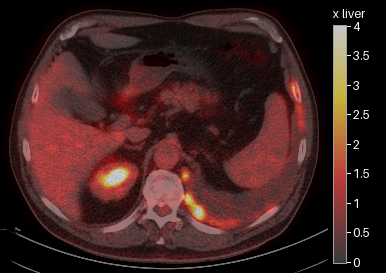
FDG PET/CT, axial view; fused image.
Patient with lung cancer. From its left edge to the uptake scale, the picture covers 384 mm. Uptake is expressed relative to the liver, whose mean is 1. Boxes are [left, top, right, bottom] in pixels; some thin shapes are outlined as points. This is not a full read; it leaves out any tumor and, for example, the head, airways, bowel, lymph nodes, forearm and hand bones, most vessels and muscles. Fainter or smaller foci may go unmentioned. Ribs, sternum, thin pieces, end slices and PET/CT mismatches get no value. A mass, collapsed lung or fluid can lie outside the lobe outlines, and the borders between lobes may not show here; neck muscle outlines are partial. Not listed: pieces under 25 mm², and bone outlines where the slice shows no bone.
The slice passes through the abdomen.
On this slice:
Left adrenal: [201, 149, 213, 161]
Right adrenal: [125, 142, 143, 149]
Gallbladder: outline 67,89 74,91 77,98 82,94 89,96 93,100 90,107 98,107 99,111 91,116 85,112 89,112 91,108 82,106 78,99 70,103 74,107 70,109 68,107 70,101 66,97
Right kidney: [90, 162, 138, 200]; about 3.2 x liver
Liver: [29, 52, 131, 218] and [90, 32, 138, 48] and [71, 100, 97, 111] and [125, 90, 130, 94]; mean uptake on this slice 1.0 times the whole liver's mean
Pancreas: [160, 84, 199, 111]
Spleen: [225, 93, 289, 186]; about 0.9 x liver
Stomach with its contents: [125, 48, 206, 94]; about 0.3 x liver
Aorta: [154, 144, 179, 167]; about 0.9 x liver
IVC: [127, 127, 149, 141]; about 0.8 x liver
Portal or splenic vein: [112, 114, 130, 129]
Left paraspinal muscles: [165, 226, 214, 248]; about 0.3 x liver
Right paraspinal muscles: [106, 223, 155, 244]; about 0.3 x liver
Vertebrae (parts of three levels): [154, 171, 167, 172] and [139, 177, 183, 229] and [157, 239, 162, 243]; about 0.8 x liver
Right ribs: [32, 86, 37, 102] and [23, 140, 29, 161] and [42, 198, 66, 219] and outline 142,201 145,202 146,207 128,224 117,230 104,231 104,228 117,225 129,217
Left ribs: [293, 83, 300, 102] and [298, 140, 305, 164] and [249, 207, 277, 227] and [190, 219, 221, 233]
Increased uptake in or close to the right kidney lies at [99, 167, 129, 187]; peak above the display maximum of 4 x liver.
Focal uptake in a left rib, at [292, 86, 296, 92]: up to 2.2 x liver.
There is also increased uptake at [182, 172, 188, 178] (up to 2.9 x liver), outside the named organs. Uptake is also increased at [183, 193, 204, 219] (peak above the display maximum of 4 x liver).